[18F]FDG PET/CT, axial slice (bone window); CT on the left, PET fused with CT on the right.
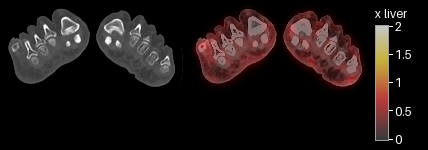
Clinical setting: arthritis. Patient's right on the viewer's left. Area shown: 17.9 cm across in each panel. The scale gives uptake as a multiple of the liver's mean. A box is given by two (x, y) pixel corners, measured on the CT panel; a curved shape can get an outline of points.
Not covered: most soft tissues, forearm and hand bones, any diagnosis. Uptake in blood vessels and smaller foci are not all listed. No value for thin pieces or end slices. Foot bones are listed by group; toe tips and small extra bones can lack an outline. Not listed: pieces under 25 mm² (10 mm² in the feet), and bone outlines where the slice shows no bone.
The slice passes through the ankles or feet.
The left metatarsal and toe bones are at (130, 21)-(158, 63) and (104, 16)-(123, 46) and (162, 55)-(169, 72), mean uptake 0.2 times the liver's. Right metatarsal bones: (29, 35)-(55, 63) and (61, 29)-(80, 46). Right toe bones at (61, 15)-(78, 31) and (33, 22)-(55, 45) and (12, 38)-(32, 57).